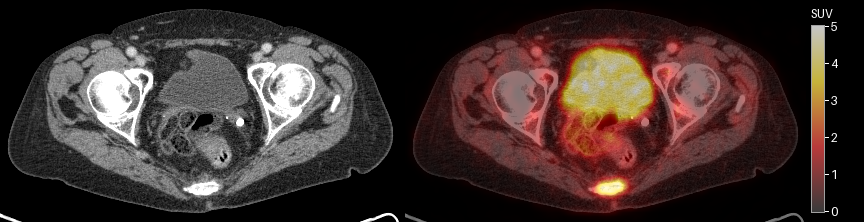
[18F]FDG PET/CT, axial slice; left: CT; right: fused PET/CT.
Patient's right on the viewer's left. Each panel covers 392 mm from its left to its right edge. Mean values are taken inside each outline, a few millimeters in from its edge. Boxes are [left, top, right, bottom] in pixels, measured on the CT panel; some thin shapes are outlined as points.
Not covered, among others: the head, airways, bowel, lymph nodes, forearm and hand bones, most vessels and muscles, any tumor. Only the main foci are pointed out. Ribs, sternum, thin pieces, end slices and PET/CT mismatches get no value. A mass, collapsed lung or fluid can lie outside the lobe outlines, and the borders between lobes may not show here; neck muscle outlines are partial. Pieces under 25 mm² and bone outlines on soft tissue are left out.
The slice passes through the pelvis.
| Structure | Location | Uptake |
|---|---|---|
| bladder | [158, 52, 247, 109] | peak above the display maximum of SUV 5 |
| left femoral artery | [261, 43, 271, 52] | - |
| right external iliac or femoral artery | [126, 47, 136, 56] | - |
| left femoral vein | [252, 50, 262, 62] | - |
| right external iliac or femoral vein | [134, 55, 145, 65] | - |
| left gluteus maximus | outline 335,120 347,121 347,131 333,145 248,185 235,185 235,178 241,170 272,147 321,129 | mean SUV 0.6 |
| right gluteus maximus | outline 55,124 97,133 145,163 164,170 176,181 179,193 166,193 100,165 61,142 54,134 | mean SUV 0.6 |
| right gluteus medius | [46, 72, 70, 120] | mean SUV 0.7 |
| right gluteus minimus | [68, 78, 87, 116] | - |
| left iliopsoas muscle | [274, 43, 307, 62] | mean SUV 0.8 |
| right iliopsoas muscle | [97, 46, 125, 68] | mean SUV 0.7 |
| left pelvic bone around the acetabulum | outline 258,63 273,63 276,70 265,80 265,94 270,98 270,93 280,104 301,109 294,119 274,133 268,143 265,106 257,89 249,82 246,71 | mean SUV 1.5 |
| right pelvic bone around the acetabulum | outline 131,69 153,73 153,82 144,95 134,123 134,143 104,125 98,117 100,113 116,112 125,105 132,86 123,75 | mean SUV 1.1 |
| coccyx or lowest sacrum | [191, 181, 217, 194] | - |
| left femur | [269, 63, 315, 108] and [331, 95, 340, 112] | mean SUV 0.6 |
| right femur | [87, 71, 131, 116] | mean SUV 0.5 |
Increased uptake in or close to the bladder lies at [166, 56, 227, 105], [207, 72, 231, 90] and [219, 80, 242, 99]; brightest of these: peak above the display maximum of SUV 5.